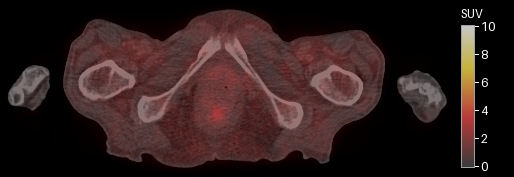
PET/CT with FDG, transverse slice; PET fused with CT.
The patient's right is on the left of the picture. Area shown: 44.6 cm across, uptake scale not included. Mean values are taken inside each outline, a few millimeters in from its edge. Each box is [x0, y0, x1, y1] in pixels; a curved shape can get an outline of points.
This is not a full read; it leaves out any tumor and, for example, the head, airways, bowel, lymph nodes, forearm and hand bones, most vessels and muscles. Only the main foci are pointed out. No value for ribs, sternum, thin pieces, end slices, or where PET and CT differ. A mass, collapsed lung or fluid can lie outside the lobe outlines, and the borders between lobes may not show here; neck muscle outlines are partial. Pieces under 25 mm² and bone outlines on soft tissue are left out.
Pelvic level.
Outlined structures:
Left gluteus maximus: [282, 110, 351, 149]; SUVmean 0.9
Right gluteus maximus: [84, 104, 168, 146]; SUVmean 0.8
Left iliopsoas: [318, 61, 326, 66]
Left ischium and pubic bone: outline 233,36 264,86 278,98 300,104 303,112 295,128 285,128 278,122 269,101 225,49 227,39; SUVmean 1.1
Right ischium and pubic bone: outline 212,36 218,36 220,48 171,96 160,117 151,122 141,120 139,99 158,96 172,89; SUVmean 1.0
Left femur: [310, 65, 363, 105]; SUVmean 1.1
Right femur: [78, 60, 134, 100]; SUVmean 1.0